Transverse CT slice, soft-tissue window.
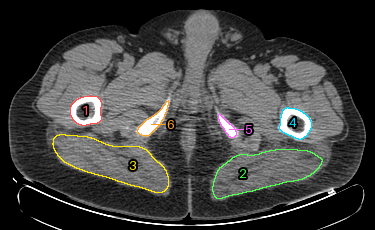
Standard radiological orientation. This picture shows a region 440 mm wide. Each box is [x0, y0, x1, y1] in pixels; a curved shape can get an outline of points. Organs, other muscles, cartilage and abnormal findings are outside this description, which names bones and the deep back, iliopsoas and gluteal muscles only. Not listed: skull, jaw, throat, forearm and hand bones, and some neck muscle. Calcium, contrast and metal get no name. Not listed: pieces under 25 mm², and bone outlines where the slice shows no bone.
Pelvic level.
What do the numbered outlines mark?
1: right femur
2: left gluteus maximus
3: right gluteus maximus
4: left femur
5: left ischium
6: right ischiopubic ramus and ischium